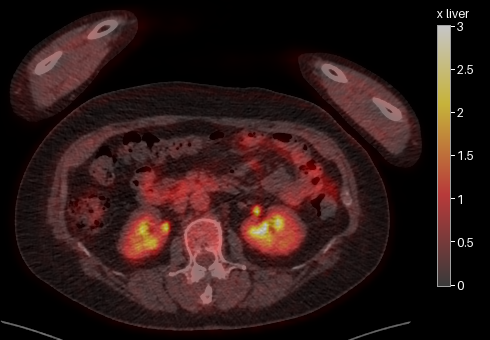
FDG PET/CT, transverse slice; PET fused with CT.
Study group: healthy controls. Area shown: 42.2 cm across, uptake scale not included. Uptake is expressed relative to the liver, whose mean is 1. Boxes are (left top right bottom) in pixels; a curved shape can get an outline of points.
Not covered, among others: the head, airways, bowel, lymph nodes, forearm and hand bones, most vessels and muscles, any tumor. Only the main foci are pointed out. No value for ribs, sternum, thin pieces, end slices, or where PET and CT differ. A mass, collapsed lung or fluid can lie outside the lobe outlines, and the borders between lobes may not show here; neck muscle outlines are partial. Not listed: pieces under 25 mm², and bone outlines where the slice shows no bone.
The slice passes through the abdomen.
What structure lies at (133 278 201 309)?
Right paraspinal muscles, about 0.3 x liver.
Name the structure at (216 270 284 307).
Left paraspinal muscles, about 0.3 x liver.
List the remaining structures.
Left psoas muscle: (227 231 241 257)
IVC: (172 196 187 212)
Right kidney: (116 207 167 258); about 1.1 x liver
Aorta: (189 190 210 211); about 0.8 x liver
Left kidney: (242 206 307 255); about 1.3 x liver
Left ribs: (324 239 334 252) and (293 264 304 269)
Right ribs: (79 242 89 255) and (113 271 123 275)
Vertebrae (parts of two levels): outline 202,217 220,224 220,252 224,260 243,265 244,269 233,267 226,277 222,277 218,267 210,269 216,256 204,249 193,258 204,269 196,269 193,281 188,283 183,272 170,273 181,270 190,261 185,230 191,222 and (211 270 220 277) and (196 271 203 280) and (201 285 210 303); about 0.7 x liver
Right psoas muscle: (170 237 183 264)
Pancreas: (163 180 188 194)
Increased uptake in or close to the left kidney lies at (250 222 268 237) and (274 217 281 228); highest among them: peak above the display maximum of 3 x liver. On PET there is increased uptake at (140 225 144 233), in or next to the right kidney (up to 2.4 x liver).